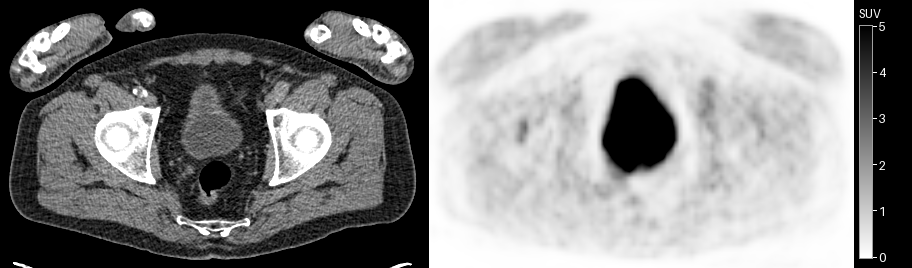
PET/CT with FDG, axial slice; left: CT; right: PET, darker meaning more uptake.
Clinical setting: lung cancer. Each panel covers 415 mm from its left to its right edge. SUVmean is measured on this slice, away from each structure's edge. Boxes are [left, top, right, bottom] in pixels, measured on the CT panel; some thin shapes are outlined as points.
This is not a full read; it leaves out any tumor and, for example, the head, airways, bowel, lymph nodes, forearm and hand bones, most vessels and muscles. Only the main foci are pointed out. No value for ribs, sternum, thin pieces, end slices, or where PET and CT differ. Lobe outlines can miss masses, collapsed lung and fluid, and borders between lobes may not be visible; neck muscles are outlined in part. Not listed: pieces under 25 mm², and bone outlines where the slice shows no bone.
Pelvis.
Urinary bladder, [181, 84, 242, 158], peak above SUV 5, the top of the scale. Left external iliac or femoral artery: [275, 82, 288, 99]. Right external iliac or femoral artery: [134, 86, 145, 96]. Left external iliac or femoral vein: [265, 91, 277, 107]. Right external iliac or femoral vein: [145, 92, 156, 105]. The left gluteus maximus is at outline 375,176 379,177 381,195 373,204 315,216 268,238 237,236 269,209 294,197 327,193, SUVmean 0.7. The right gluteus maximus is at [41, 171, 185, 239], SUVmean 0.8. Left gluteus medius, [329, 103, 379, 184], SUVmean 0.9. Right gluteus medius [38, 111, 85, 182]: SUVmean 1.0. Left gluteus minimus, outline 340,103 344,106 342,116 348,126 347,141 336,161 324,173 309,178 334,142 338,116 335,108, SUVmean 1.0. The right gluteus minimus is at outline 78,119 83,119 91,144 113,171 97,167 84,156 74,139, SUVmean 0.8. Left iliopsoas [285, 79, 330, 110]: SUVmean 1.0. The right iliopsoas is at [97, 82, 136, 108], SUVmean 0.9. The left ilium and acetabulum are at [266, 108, 330, 185], SUVmean 1.1. Right ilium and acetabulum [97, 106, 159, 184]: SUVmean 1.0. Sacrum [177, 216, 250, 235]: SUVmean 0.9. Left femur at [295, 129, 319, 151]. The right femur is at [104, 125, 129, 149].
Increased uptake in or close to the urinary bladder lies at [174, 78, 246, 172]; peak above SUV 5, the top of the scale.